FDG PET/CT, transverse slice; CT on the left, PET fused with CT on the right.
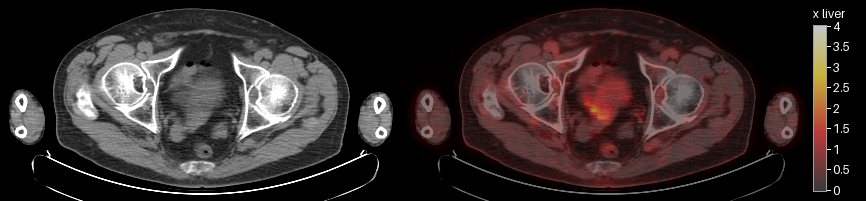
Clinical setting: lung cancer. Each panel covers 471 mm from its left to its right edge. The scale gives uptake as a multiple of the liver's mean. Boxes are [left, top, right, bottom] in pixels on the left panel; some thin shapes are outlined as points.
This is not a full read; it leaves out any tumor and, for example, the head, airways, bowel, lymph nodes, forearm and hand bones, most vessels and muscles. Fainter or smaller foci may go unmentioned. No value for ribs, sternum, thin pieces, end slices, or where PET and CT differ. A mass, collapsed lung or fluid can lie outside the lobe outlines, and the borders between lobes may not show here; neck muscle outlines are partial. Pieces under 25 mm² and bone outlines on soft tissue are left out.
Pelvic level.
Urinary bladder, [183, 79, 222, 103], peak uptake 1.3 times the liver's mean. Left femoral artery: [262, 49, 271, 58]. Right femoral artery: [138, 42, 145, 51]. Left femoral vein at [253, 51, 262, 62]. Right femoral vein: [145, 44, 152, 54]. Left gluteus maximus outline 312,123 322,124 322,130 316,138 296,151 236,173 217,173 233,157: mean uptake 0.3 times the liver's. Right gluteus maximus, outline 78,118 115,128 165,158 178,170 178,175 171,176 106,151 78,126, mean uptake 0.4 times the liver's. The left gluteus medius is at [310, 115, 322, 123]. Right gluteus medius: [68, 77, 77, 106]. Left gluteus minimus at [301, 83, 313, 111]. Left iliopsoas, [268, 54, 294, 71], mean uptake 0.3 times the liver's. Right iliopsoas, [111, 44, 135, 58], mean uptake 0.5 times the liver's. Left hip bone around the acetabulum, outline 233,57 244,64 258,66 267,71 267,77 254,89 254,94 268,110 287,117 240,139 238,136 244,121 246,101 244,83 236,72, mean uptake 0.3 times the liver's. Right hip bone around the acetabulum, outline 178,50 174,65 158,81 154,101 157,131 153,132 128,118 118,108 121,104 134,102 144,91 147,80 140,71 141,63 165,59, mean uptake 0.5 times the liver's. Coccyx or lowest sacrum: [182, 162, 213, 172]. Left femur, [255, 74, 297, 116], mean uptake 0.1 times the liver's. Right femur, [100, 62, 146, 106] and [77, 87, 94, 117], mean uptake 0.2 times the liver's.
Increased uptake in or close to the urinary bladder lies at [185, 107, 191, 111]; peak uptake 2.4 times the liver's mean.